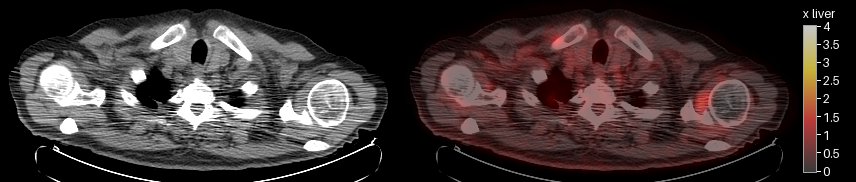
FDG PET/CT, axial view; CT on the left, PET fused with CT on the right.
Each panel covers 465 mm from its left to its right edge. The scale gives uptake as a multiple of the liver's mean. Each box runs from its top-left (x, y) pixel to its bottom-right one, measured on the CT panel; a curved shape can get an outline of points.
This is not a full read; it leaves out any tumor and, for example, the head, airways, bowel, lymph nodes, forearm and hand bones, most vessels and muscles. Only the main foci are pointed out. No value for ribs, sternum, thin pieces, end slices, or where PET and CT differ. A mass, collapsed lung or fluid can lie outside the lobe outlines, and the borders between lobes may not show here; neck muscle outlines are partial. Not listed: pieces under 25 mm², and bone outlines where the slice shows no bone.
Lower neck and top of the chest.
| Structure | Location | Uptake |
|---|---|---|
| left upper lobe | (231, 98) to (242, 106) and (234, 92) to (239, 96) | - |
| right upper lobe | (136, 70) to (169, 107) | - |
| left thyroid lobe | (208, 49) to (219, 70) | - |
| right thyroid lobe | (175, 45) to (189, 64) | - |
| left deep back muscles | (198, 120) to (225, 145) | mean uptake 0.3 times the liver's |
| right deep back muscles | (161, 117) to (190, 142) | mean uptake 0.3 times the liver's |
| left clavicle | outline (220, 26) (232, 33) (246, 47) (251, 54) (250, 60) (214, 36) | mean uptake 0.3 times the liver's |
| right clavicle | (150, 25) to (185, 48) | mean uptake 0.6 times the liver's |
| left humerus | (307, 80) to (348, 126) | mean uptake 0.1 times the liver's |
| right humerus | (40, 64) to (76, 102) | mean uptake 0.2 times the liver's |
| left scapula | (280, 101) to (315, 124) and (305, 140) to (328, 150) | mean uptake 0.4 times the liver's |
| right scapula | (59, 84) to (104, 105) and (60, 117) to (77, 133) | mean uptake 0.4 times the liver's |
| vertebrae (parts of two levels) | (184, 80) to (212, 101) and (176, 98) to (221, 129) | mean uptake 0.6 times the liver's |
| right ribs | (132, 70) to (145, 83) and (169, 90) to (181, 102) and (123, 91) to (138, 106) | - |
| left ribs | (240, 83) to (256, 95) and (219, 102) to (258, 118) | - |
Focal uptake in the left arm or shoulder, at (297, 95) to (306, 107): peak uptake 1.6 times the liver's mean.